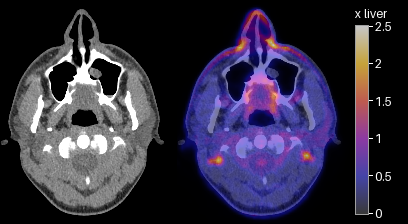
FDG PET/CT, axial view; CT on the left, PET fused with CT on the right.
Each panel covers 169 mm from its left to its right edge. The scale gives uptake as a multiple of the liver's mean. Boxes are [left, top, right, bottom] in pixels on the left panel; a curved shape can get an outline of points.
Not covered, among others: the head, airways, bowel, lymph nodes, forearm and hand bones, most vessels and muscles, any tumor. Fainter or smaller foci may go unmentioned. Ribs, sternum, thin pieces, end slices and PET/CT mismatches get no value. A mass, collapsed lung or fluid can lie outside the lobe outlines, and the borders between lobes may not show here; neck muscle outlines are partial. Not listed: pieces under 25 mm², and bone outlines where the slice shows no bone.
Level of the upper cervical spine.
Outlined structures:
Cervical vertebrae (parts of two levels): [96, 135, 106, 151] and [78, 135, 89, 148] and [114, 137, 123, 145] and [59, 138, 68, 157]
Focal uptake at the level of the upper neck, over 4 cm in front of the spine, at [88, 38, 102, 48]: peak over 2.5 x liver, where the scale ends. Focal uptake at the level of the upper neck, over 4 cm in front of the spine, at [57, 39, 68, 50]: peak uptake 2.3 times the liver's mean. A focus of increased uptake lies at the level of the upper neck, over 4 cm in front of the spine, at [104, 47, 112, 49]; peak uptake 2.0 times the liver's mean. A focus of increased uptake lies at the level of the upper neck, left of the midline, in front of the spine, at [93, 91, 99, 111]; peak uptake 1.8 times the liver's mean. There is a focus of increased uptake at the level of the upper neck, over 4 cm in front of the spine, near the midline (peak uptake 1.6 times the liver's mean), at [70, 11, 87, 22].